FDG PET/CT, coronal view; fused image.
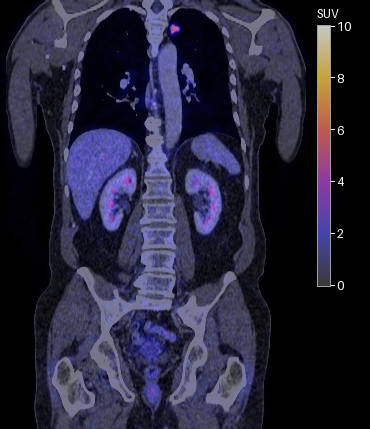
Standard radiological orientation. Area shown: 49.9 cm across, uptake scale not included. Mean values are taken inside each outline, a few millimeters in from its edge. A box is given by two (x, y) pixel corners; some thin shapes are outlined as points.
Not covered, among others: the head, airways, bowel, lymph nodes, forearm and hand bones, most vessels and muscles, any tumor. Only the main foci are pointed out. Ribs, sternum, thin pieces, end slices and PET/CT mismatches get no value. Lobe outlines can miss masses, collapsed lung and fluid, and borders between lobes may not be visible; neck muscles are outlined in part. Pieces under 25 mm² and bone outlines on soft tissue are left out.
The plane lies in the back part of the trunk.
The right adrenal gland is at (131, 150)-(137, 156). The left kidney is at (185, 169)-(220, 233), SUVmean 2.1. Right kidney (99, 169)-(135, 231): SUVmean 2.2. The liver is at (66, 129)-(130, 218), SUVmean 1.9. Left lower lobe, (177, 54)-(239, 141), SUVmean 0.4. The right lower lobe is at (69, 52)-(147, 151), SUVmean 0.3. Left upper lobe, (168, 9)-(227, 76), SUVmean 0.3. Right upper lobe (82, 9)-(147, 70): SUVmean 0.3. Spleen, (190, 133)-(240, 173), SUVmean 1.5. Aorta (157, 43)-(181, 147): SUVmean 1.2. Pulmonary artery: (183, 66)-(193, 80). Left gluteus medius, (216, 281)-(252, 355), SUVmean 0.5. Right gluteus medius, (51, 275)-(88, 361), SUVmean 0.5. The left gluteus minimus is at (209, 328)-(221, 355). The right gluteus minimus is at outline (92, 309) (95, 309) (98, 320) (93, 344) (81, 357) (68, 357) (69, 354) (77, 351) (77, 348) (86, 338) (92, 319), SUVmean 0.7. Left psoas, (174, 199)-(192, 278), SUVmean 0.6. The left iliacus is at (195, 285)-(217, 301), SUVmean 0.5. Right psoas, (121, 202)-(140, 265), SUVmean 0.7. Right iliopsoas at (97, 277)-(112, 295). Left hip bone, outline (227, 272) (232, 272) (235, 278) (229, 281) (228, 286) (211, 305) (204, 318) (201, 342) (205, 347) (206, 357) (205, 361) (197, 366) (194, 371) (195, 389) (189, 396) (185, 396) (181, 402) (171, 404) (169, 395) (178, 387) (182, 379) (183, 360) (185, 359) (186, 350) (196, 334) (189, 325) (186, 325) (190, 317) (193, 300) (199, 307) (211, 302) (222, 286), SUVmean 0.7. Right ilium, acetabulum and ischium outline (82, 266) (85, 266) (92, 275) (93, 286) (98, 295) (103, 300) (115, 300) (117, 319) (109, 326) (107, 332) (114, 345) (121, 381) (126, 386) (126, 389) (133, 393) (133, 398) (130, 402) (124, 400) (121, 393) (110, 385) (107, 371) (101, 368) (91, 355) (94, 343) (101, 334) (101, 311) (82, 275) (77, 273) (77, 270): SUVmean 0.6. Sacrum, (116, 294)-(170, 317) and (176, 298)-(192, 321), SUVmean 0.9. The left femur is at (206, 358)-(245, 411), SUVmean 0.3. Right femur, (52, 358)-(93, 417), SUVmean 0.4. The left scapula is at outline (263, 9) (273, 11) (273, 16) (256, 30) (254, 44) (260, 45) (260, 51) (257, 55) (255, 53) (250, 55) (250, 30) (242, 23) (231, 20) (224, 15) (228, 15) (238, 21) (251, 22) (260, 16), SUVmean 0.4. Right scapula outline (53, 0) (58, 0) (67, 13) (80, 13) (103, 3) (92, 10) (72, 16) (65, 24) (65, 46) (64, 48) (58, 48) (55, 46) (55, 39) (63, 36) (63, 21) (54, 8): SUVmean 0.5. The vertebrae (parts of 14 levels) are at (143, 0)-(153, 5) and (160, 0)-(171, 5) and (143, 6)-(170, 25) and (147, 24)-(164, 38) and (148, 39)-(160, 51) and (152, 51)-(156, 55) and (147, 118)-(158, 121) and (145, 122)-(161, 140) and (146, 141)-(164, 156) and (145, 159)-(168, 175) and (143, 180)-(172, 198) and (140, 202)-(175, 222) and (141, 227)-(174, 248) and (141, 251)-(173, 273) and (134, 274)-(174, 297), SUVmean 1.1. Right ribs: (127, 6)-(144, 14) and (97, 11)-(111, 21) and (84, 32)-(89, 40) and (77, 52)-(82, 61) and (75, 69)-(79, 80) and (74, 86)-(79, 95) and (72, 101)-(76, 111) and (68, 122)-(72, 132) and (63, 148)-(67, 158) and (65, 185)-(67, 196). The left ribs are at (168, 9)-(175, 14) and (206, 11)-(217, 21) and (222, 28)-(228, 36) and (226, 43)-(231, 51) and (230, 60)-(234, 68) and (230, 75)-(234, 83) and (230, 90)-(235, 102) and (233, 112)-(238, 125) and (241, 139)-(245, 151) and (244, 176)-(248, 186).
On PET there is increased uptake at (211, 189)-(212, 194), in or next to the left kidney (peak SUV 4.4 in this picture). On PET there is increased uptake at (125, 180)-(127, 183), in or next to the right kidney (peak SUV 4.3 in this picture).
A focus of increased uptake lies in the left lung field, in or next to the left upper lobe, at (170, 24)-(179, 33); peak SUV 5.5 in this picture.